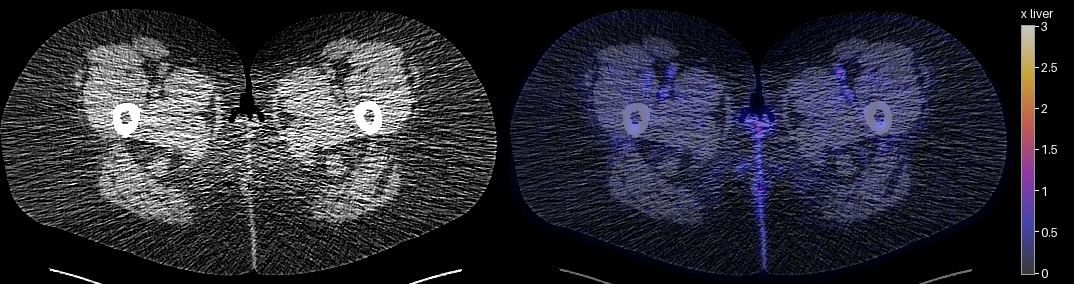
[18F]FDG PET/CT, axial slice; left: CT; right: fused PET/CT.
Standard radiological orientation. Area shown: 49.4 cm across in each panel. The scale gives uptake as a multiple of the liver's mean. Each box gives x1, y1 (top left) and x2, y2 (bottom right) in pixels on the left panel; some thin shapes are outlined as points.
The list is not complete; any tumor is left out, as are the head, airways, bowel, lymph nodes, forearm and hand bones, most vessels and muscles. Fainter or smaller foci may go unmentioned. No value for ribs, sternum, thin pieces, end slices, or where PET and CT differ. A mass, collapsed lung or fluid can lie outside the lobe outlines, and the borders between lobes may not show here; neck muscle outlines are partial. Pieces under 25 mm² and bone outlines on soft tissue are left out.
Level of the upper thighs, below the pelvic bones.
Outlined structures:
- Left gluteus maximus: x1=317 y1=153 x2=391 y2=219; about 0.2 x liver
- Right gluteus maximus: x1=103 y1=154 x2=190 y2=221; about 0.2 x liver
- Left femur: x1=354 y1=101 x2=382 y2=134; about 0.3 x liver
- Right femur: x1=112 y1=102 x2=139 y2=136; about 0.3 x liver